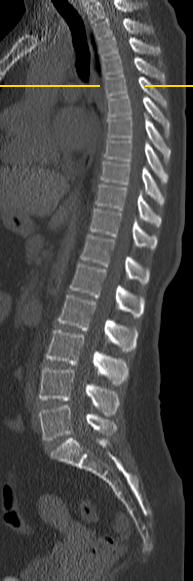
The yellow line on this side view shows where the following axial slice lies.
Level: T5.
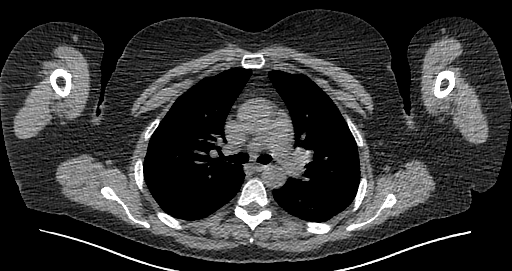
Transverse CT slice, soft-tissue window.
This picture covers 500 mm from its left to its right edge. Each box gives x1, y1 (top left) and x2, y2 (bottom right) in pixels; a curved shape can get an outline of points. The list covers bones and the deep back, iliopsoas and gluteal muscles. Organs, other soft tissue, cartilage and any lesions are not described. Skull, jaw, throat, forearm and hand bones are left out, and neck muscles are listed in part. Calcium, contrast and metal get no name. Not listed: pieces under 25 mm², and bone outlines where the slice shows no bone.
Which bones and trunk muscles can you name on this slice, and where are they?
| Structure | Location |
|---|---|
| T5 | x1=238 y1=180 x2=267 y2=205 and x1=235 y1=209 x2=270 y2=230 |
| left rib 3 | x1=348 y1=118 x2=362 y2=145 |
| left rib 4 | x1=354 y1=177 x2=365 y2=210 |
| left rib 5 | x1=307 y1=223 x2=330 y2=233 |
| right rib 3 | x1=146 y1=118 x2=159 y2=137 |
| right rib 4 | x1=135 y1=158 x2=142 y2=188 |
| right rib 5 | x1=157 y1=212 x2=179 y2=228 |
| sternum | x1=242 y1=54 x2=264 y2=67 |
| left humerus | x1=434 y1=70 x2=454 y2=97 |
| right humerus | x1=50 y1=68 x2=71 y2=96 |
| left scapula | x1=347 y1=194 x2=395 y2=229 |
| right scapula | x1=101 y1=186 x2=148 y2=226 |
| left paraspinal muscles | x1=257 y1=222 x2=293 y2=241 |
| right paraspinal muscles | x1=212 y1=220 x2=248 y2=241 |